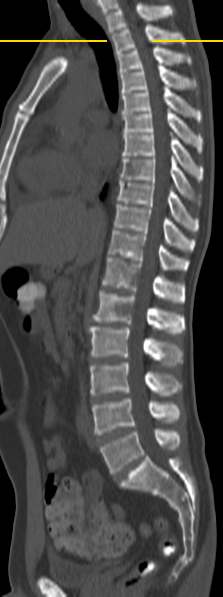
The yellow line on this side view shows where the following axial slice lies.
The slice is at T2.
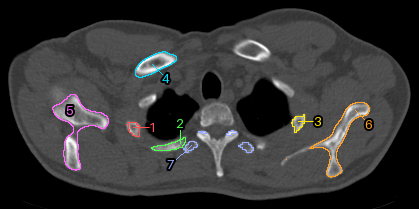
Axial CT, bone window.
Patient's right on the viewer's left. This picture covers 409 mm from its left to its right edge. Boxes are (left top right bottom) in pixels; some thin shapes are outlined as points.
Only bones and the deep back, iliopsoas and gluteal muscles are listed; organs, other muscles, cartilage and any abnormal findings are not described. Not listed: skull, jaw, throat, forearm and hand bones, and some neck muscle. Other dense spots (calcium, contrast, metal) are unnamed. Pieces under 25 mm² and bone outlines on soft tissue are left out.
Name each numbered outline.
1: right rib 2
2: right rib 3
3: left rib 2
4: right clavicle
5: right scapula
6: left scapula
7: T3
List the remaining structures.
T2: (200 102 233 126) and outline 197,133 208,134 217,141 237,133 222,150 219,159 222,175 217,175 214,153 207,143 198,138
Left rib 1: (272 79 293 96)
Left rib 3: (256 141 265 148)
Right rib 1: (138 94 156 107)
Left clavicle: (233 39 271 61)
Right humerus: (49 85 72 105)
Left paraspinal muscles: (223 145 253 172)
Right paraspinal muscles: (178 145 211 170)